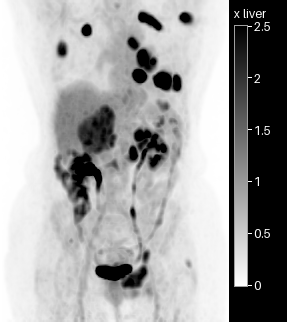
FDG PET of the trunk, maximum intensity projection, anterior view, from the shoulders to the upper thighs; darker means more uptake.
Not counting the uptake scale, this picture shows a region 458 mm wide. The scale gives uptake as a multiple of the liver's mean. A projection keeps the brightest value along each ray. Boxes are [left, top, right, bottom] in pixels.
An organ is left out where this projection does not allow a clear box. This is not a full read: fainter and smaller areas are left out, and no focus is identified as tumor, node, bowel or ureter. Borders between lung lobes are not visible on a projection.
| Structure | Location | Uptake |
|---|---|---|
| liver | [53, 81, 137, 172] | projected value about 1.1 x the liver's mean |
| left kidney | [138, 126, 171, 177] | peak above 2.5 times the liver's mean, the top of the scale |
| right kidney | [66, 144, 98, 190] | peak above 2.5 times the liver's mean, the top of the scale |
| urinary bladder | [94, 264, 147, 287] | peak above 2.5 times the liver's mean, the top of the scale |
Focal uptake in the chest, left of the midline, at [130, 67, 148, 85]: peak above 2.5 times the liver's mean, the top of the scale. A focus of increased uptake lies in the chest, right of the midline, at [80, 24, 92, 36]; peak above 2.5 times the liver's mean, the top of the scale. An area of increased uptake lies in the lower chest or upper abdomen, left of the midline, covering [151, 69, 182, 92]; peak above 2.5 times the liver's mean, the top of the scale. Focal uptake in the left lung field, in or next to the left lower lobe, at [136, 47, 157, 71]: peak above 2.5 times the liver's mean, the top of the scale. Focal uptake in the chest, left of the midline, at [138, 11, 162, 29]: peak above 2.5 times the liver's mean, the top of the scale. Focal uptake over the left deep back muscles, at [128, 144, 138, 159]: peak above 2.5 times the liver's mean, the top of the scale.
Further increased uptake at [71, 181, 88, 202], [137, 138, 148, 150], [78, 204, 85, 215], [130, 206, 135, 217] and [61, 171, 68, 177] (highest among them: peak above 2.5 times the liver's mean, the top of the scale) lies outside the named organs, though on this projection it may overlap them. There is also increased uptake at [143, 251, 148, 260] on this projection (peak uptake 2.4 times the liver's mean).